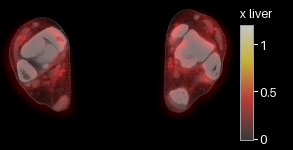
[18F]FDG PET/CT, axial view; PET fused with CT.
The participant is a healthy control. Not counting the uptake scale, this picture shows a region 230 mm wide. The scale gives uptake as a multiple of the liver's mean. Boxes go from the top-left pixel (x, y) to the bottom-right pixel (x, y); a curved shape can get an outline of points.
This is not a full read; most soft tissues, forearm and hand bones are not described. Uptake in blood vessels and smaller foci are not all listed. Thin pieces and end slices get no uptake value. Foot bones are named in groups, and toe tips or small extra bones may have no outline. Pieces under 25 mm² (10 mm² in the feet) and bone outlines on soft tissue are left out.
The slice passes through the ankles or feet.
The left fibula is at (201, 52) to (220, 78), mean uptake 0.1 times the liver's. Right fibula, (17, 58) to (36, 81), mean uptake 0.1 times the liver's. Left tibia: (172, 24) to (188, 42). Right tibia, (21, 27) to (65, 61) and (35, 64) to (48, 69), mean uptake 0.2 times the liver's. Left tarsal bones (175, 29) to (213, 67) and (170, 87) to (187, 104): mean uptake 0.1 times the liver's. Right tarsal bones: (32, 41) to (59, 67).